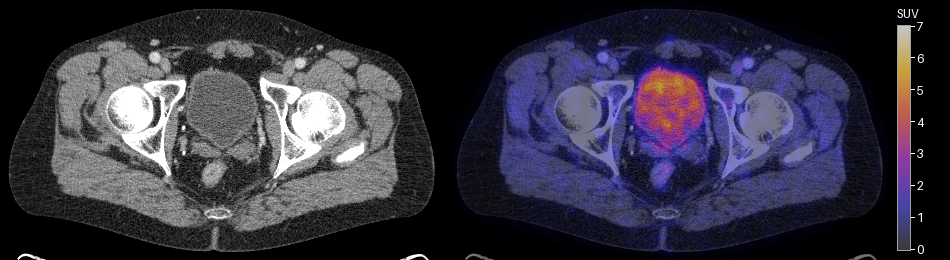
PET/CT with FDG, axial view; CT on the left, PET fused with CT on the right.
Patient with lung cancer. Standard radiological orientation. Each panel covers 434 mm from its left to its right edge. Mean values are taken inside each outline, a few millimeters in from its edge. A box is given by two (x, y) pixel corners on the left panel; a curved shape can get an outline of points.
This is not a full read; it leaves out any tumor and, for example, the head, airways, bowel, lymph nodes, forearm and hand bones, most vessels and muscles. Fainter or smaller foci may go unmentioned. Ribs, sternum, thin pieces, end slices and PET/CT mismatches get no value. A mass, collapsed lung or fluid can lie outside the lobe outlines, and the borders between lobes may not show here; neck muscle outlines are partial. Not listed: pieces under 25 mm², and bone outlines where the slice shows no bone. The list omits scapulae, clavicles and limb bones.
Pelvic level.
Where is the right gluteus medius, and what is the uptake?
At (58, 88)-(95, 147); SUVmean about 1.0.
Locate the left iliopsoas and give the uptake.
At (301, 60)-(343, 88); SUVmean about 0.8.
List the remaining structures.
Right iliopsoas: (109, 48)-(149, 76); SUVmean about 0.9
Coccyx or lowest sacrum: (207, 208)-(229, 218)
Right iliac or femoral vein: (160, 58)-(171, 71)
Left hip bone: outline (261, 78) (300, 89) (297, 99) (286, 108) (286, 125) (292, 134) (296, 131) (320, 146) (316, 153) (289, 165) (277, 176) (275, 171) (281, 154) (280, 120) (275, 108) (263, 96); SUVmean about 1.1
Right hip bone: (123, 80)-(185, 170); SUVmean about 0.8
Right iliac or femoral artery: (149, 52)-(160, 62)
Left gluteus maximus: (238, 158)-(393, 228); SUVmean about 0.6
Right gluteus maximus: (58, 149)-(194, 225); SUVmean about 0.7
Left iliac or femoral vein: (281, 60)-(294, 76)
Right gluteus minimus: outline (89, 100) (95, 116) (117, 138) (119, 142) (117, 144) (107, 141) (96, 133) (87, 121) (84, 109)
Left iliac or femoral artery: (295, 57)-(305, 68)
Further areas of uptake in the abdomen or pelvis: (194, 73)-(250, 110), (203, 104)-(224, 129), (222, 106)-(236, 119) and (193, 104)-(200, 110); highest among them: peak SUV 5.7 in this picture.